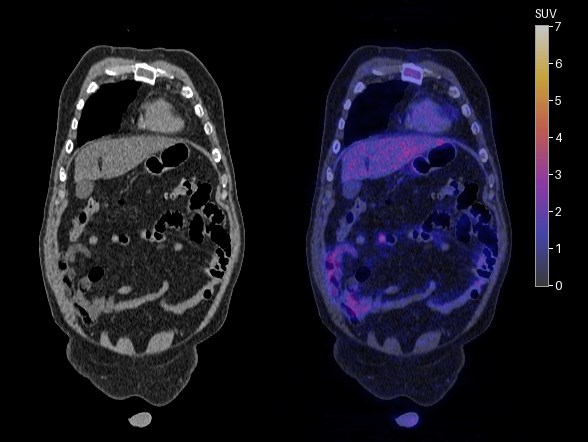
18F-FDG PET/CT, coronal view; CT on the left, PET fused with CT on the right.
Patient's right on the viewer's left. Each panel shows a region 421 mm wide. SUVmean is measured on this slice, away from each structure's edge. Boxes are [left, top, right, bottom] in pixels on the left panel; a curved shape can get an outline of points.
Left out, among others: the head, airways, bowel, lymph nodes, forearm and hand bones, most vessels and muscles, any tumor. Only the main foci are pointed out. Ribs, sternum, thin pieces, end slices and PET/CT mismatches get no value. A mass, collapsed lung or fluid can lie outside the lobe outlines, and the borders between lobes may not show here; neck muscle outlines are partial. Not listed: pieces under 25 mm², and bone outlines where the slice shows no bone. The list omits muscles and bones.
The plane lies in the front part of the trunk.
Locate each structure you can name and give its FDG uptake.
| Structure | Location | Uptake |
|---|---|---|
| gallbladder | [76, 180, 92, 198] | mean SUV 1.1 |
| liver | [74, 137, 177, 181] | mean SUV 1.9 |
| middle lobe of the right lung | [77, 94, 134, 145] | mean SUV 0.3 |
| upper lobe of the right lung | [93, 82, 138, 98] | - |
| stomach with its contents | [144, 140, 189, 173] | mean SUV 0.6 |
| right ventricle | [144, 99, 182, 132] | mean SUV 1.5 |